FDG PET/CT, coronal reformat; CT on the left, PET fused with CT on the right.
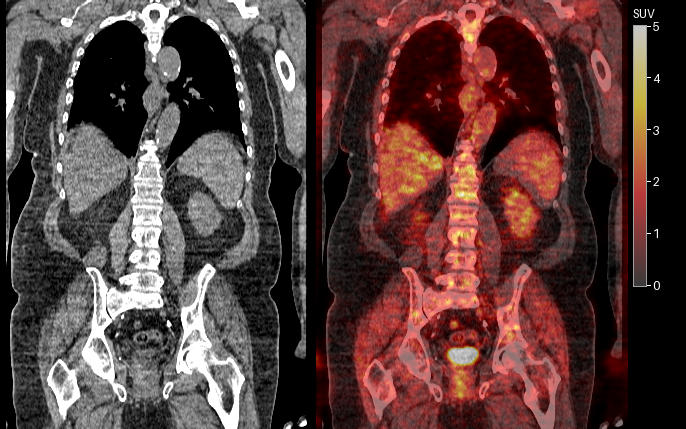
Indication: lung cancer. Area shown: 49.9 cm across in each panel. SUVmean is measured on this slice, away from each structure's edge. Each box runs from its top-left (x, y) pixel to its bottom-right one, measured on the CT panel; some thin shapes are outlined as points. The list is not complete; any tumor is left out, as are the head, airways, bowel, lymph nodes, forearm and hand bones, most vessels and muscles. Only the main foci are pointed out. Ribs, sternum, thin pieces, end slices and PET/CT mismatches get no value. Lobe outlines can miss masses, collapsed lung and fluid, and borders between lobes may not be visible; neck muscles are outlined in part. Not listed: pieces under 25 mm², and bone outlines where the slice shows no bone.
The plane lies in the back part of the trunk.
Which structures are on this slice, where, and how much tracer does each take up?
Urinary bladder, (136, 348) to (156, 359), peak above SUV 5, the top of the scale. Left kidney, (186, 191) to (220, 235), SUVmean 2.3, similar to the liver. Liver, (63, 126) to (126, 214), SUVmean 2.3. Left lower lobe (166, 67) to (243, 166): SUVmean 0.4, well below the liver. The right lower lobe is at (68, 60) to (146, 156), SUVmean 0.6, well below the liver. The left upper lobe is at (164, 17) to (234, 85), SUVmean 0.5, well below the liver. Right upper lobe, (74, 21) to (144, 83), SUVmean 0.6, well below the liver. Spleen (176, 133) to (243, 209): SUVmean 1.7, below the liver. The aorta is at (155, 103) to (179, 149) and (157, 47) to (180, 81), SUVmean 1.8, below the liver. The left deep back muscles are at (162, 0) to (168, 3). The right deep back muscles are at (131, 0) to (146, 6). The right gluteus maximus is at (41, 318) to (48, 344). Left gluteus medius, (210, 275) to (246, 353), SUVmean 1.4. The right gluteus medius is at (45, 272) to (91, 364), SUVmean 1.3. Left gluteus minimus, outline (207, 309) (213, 317) (215, 331) (226, 350) (226, 355) (220, 355) (218, 348) (212, 344) (208, 336) (202, 319) (202, 315), SUVmean 1.0. Right gluteus minimus outline (87, 322) (89, 327) (81, 351) (75, 357) (63, 359) (63, 356) (70, 351) (82, 334): SUVmean 1.3. Left psoas (162, 202) to (184, 278): SUVmean 0.9. The left iliopsoas is at (183, 281) to (194, 302). The right psoas is at (110, 204) to (129, 271), SUVmean 1.0. Left ilium and acetabulum (176, 264) to (213, 372): SUVmean 1.6. Left inferior pubic (ischiopubic) ramus and ischium, (163, 382) to (172, 398), SUVmean 1.5. Right ilium, acetabulum and ischium, outline (87, 268) (96, 268) (106, 287) (105, 310) (111, 321) (105, 326) (103, 336) (111, 354) (114, 371) (113, 381) (116, 384) (121, 384) (125, 390) (126, 396) (124, 400) (119, 400) (110, 382) (104, 377) (98, 376) (83, 355) (83, 348) (91, 332) (94, 312) (94, 287) (93, 281) (87, 273), SUVmean 1.4. The sacrum is at (107, 287) to (162, 317), SUVmean 1.9. Left femur, (186, 345) to (243, 428), SUVmean 1.0. Right femur, (47, 360) to (79, 419) and (83, 360) to (89, 364), SUVmean 1.3. The left humerus is at (275, 51) to (293, 91), SUVmean 1.0. Right humerus at (5, 90) to (13, 111). The left scapula is at (227, 0) to (257, 18), SUVmean 1.4. The right scapula is at outline (85, 0) (93, 0) (93, 1) (88, 1) (87, 2) (87, 3) (85, 3) (83, 6) (79, 6) (78, 7) (78, 8) (77, 8) (76, 9) (76, 12) (75, 13) (76, 16) (75, 17) (75, 18) (73, 18) (72, 19) (72, 21) (71, 21) (70, 22) (70, 25) (69, 25) (68, 26) (68, 27) (66, 27) (66, 26) (65, 25) (63, 25) (63, 24) (61, 21) (62, 20) (62, 17) (67, 17) (67, 18) (68, 19) (69, 18) (69, 17) (71, 17) (72, 16) (73, 13) (74, 13) (75, 12) (75, 11) (77, 8) (77, 7) (78, 7) (79, 6) (78, 5) (79, 2) (84, 2) (85, 1). Vertebrae (parts of 11 levels) (141, 0) to (178, 12) and (133, 11) to (167, 33) and (146, 34) to (161, 46) and (149, 47) to (158, 51) and (141, 146) to (156, 160) and (135, 163) to (161, 181) and (131, 184) to (162, 201) and (132, 206) to (160, 224) and (131, 227) to (159, 246) and (129, 249) to (158, 269) and (120, 272) to (162, 289): SUVmean 2.5. Right ribs at outline (127, 11) (132, 11) (134, 15) (133, 20) (115, 20) (99, 27) (101, 22) (105, 21) (108, 17) (121, 17) and (84, 34) to (92, 42) and (77, 49) to (82, 55) and (72, 62) to (78, 72) and (66, 79) to (72, 87) and (65, 94) to (71, 104) and (63, 112) to (67, 123) and (59, 133) to (62, 143) and (57, 163) to (61, 171) and (60, 189) to (64, 198). Left ribs: (169, 17) to (176, 21) and (207, 21) to (217, 29) and (220, 36) to (228, 44) and (229, 51) to (235, 59) and (233, 66) to (239, 74) and (236, 82) to (242, 93) and (239, 101) to (243, 110) and (242, 124) to (246, 134) and (247, 146) to (251, 156) and (246, 172) to (249, 181) and (237, 200) to (241, 205).